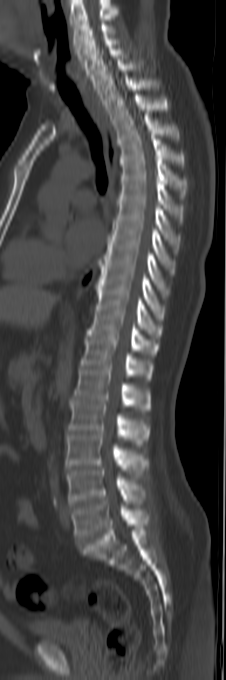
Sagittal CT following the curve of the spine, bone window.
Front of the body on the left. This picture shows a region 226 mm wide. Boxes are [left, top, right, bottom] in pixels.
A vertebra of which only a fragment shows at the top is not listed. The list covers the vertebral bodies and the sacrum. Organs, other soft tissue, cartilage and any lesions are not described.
[{"structure": "C2", "location": "[70, 0, 87, 24] (cut by the top edge)"}, {"structure": "C3", "location": "[74, 25, 91, 40]"}, {"structure": "C4", "location": "[77, 40, 95, 55]"}, {"structure": "C5", "location": "[84, 54, 102, 69]"}, {"structure": "C6", "location": "[93, 68, 109, 84]"}, {"structure": "C7", "location": "[99, 84, 117, 100]"}, {"structure": "T1", "location": "[108, 100, 124, 119]"}, {"structure": "T2", "location": "[116, 120, 135, 139]"}, {"structure": "T3", "location": "[121, 140, 142, 159]"}, {"structure": "T4", "location": "[123, 160, 145, 179]"}, {"structure": "T5", "location": "[122, 180, 145, 199]"}, {"structure": "T6", "location": "[119, 200, 144, 219]"}, {"structure": "T7", "location": "[115, 220, 141, 244]"}, {"structure": "T8", "location": "[110, 245, 137, 265]"}, {"structure": "T9", "location": "[103, 270, 132, 289]"}, {"structure": "T10", "location": "[98, 290, 127, 314]"}, {"structure": "T11", "location": "[94, 315, 121, 339]"}, {"structure": "T12", "location": "[83, 340, 113, 365]"}, {"structure": "L1", "location": "[77, 370, 110, 399]"}, {"structure": "L2", "location": "[70, 400, 104, 429]"}, {"structure": "L3", "location": "[67, 435, 101, 464]"}, {"structure": "L4", "location": "[68, 470, 103, 499]"}, {"structure": "L5", "location": "[73, 505, 109, 534]"}, {"structure": "sacrum and coccyx", "location": "[83, 530, 171, 669]"}]